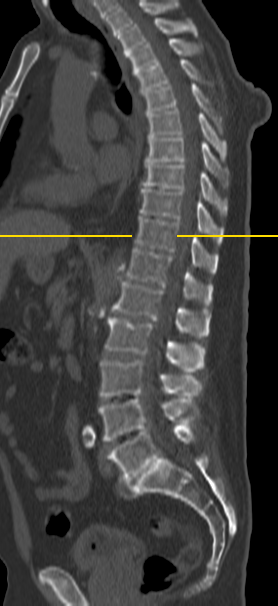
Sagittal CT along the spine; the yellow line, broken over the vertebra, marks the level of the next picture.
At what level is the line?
The line runs through the body of T11.
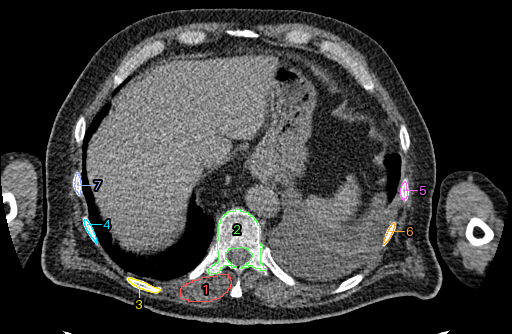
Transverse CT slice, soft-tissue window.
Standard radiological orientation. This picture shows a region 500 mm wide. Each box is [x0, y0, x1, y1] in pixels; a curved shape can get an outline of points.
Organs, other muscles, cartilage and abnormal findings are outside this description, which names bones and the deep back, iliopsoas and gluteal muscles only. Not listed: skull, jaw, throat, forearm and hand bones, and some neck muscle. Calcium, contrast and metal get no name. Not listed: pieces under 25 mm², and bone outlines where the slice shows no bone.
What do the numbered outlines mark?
1: right deep back muscles
2: T11 vertebra
3: right 10th rib
4: right 9th rib
5: left 8th rib
6: left 9th rib
7: right 8th rib
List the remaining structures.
Part of T10: [232, 280, 240, 296]
Left 7th rib: [400, 128, 408, 149]
Left 10th rib: [334, 276, 361, 293]
Left 11th rib: [262, 249, 292, 283]
Right 7th rib: [76, 119, 84, 142]
Right 11th rib: [190, 248, 214, 277]
Sternum: [241, 31, 251, 36]
Left humerus: [466, 218, 492, 246]
Right humerus: [1, 193, 16, 220]
Left deep back muscles: [244, 274, 294, 304]